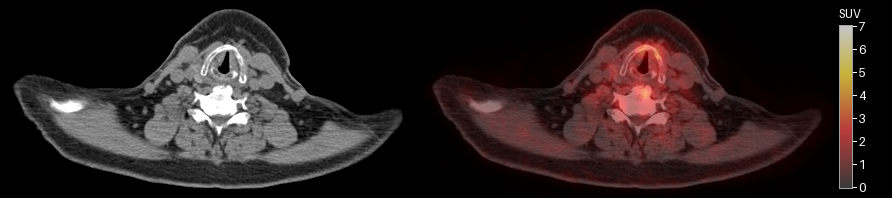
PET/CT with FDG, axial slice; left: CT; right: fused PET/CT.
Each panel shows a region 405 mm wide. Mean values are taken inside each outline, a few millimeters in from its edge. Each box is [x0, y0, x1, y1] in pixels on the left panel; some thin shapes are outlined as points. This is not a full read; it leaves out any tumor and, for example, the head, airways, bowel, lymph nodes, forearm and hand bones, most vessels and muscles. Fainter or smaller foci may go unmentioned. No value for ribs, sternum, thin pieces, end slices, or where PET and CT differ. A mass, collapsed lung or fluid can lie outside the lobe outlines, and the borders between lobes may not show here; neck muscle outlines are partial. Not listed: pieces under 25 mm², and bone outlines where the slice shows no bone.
Level of the lower cervical spine.
The right thyroid lobe is at [194, 67, 201, 82]. Left deep back muscles (part), [223, 128, 258, 156], SUVmean about 1.1. The right deep back muscles (part) are at [177, 125, 209, 153], SUVmean about 0.7. Right clavicle: [52, 100, 83, 111]. The cervical vertebrae (parts of two levels) are at [194, 86, 247, 113] and [188, 109, 209, 119] and [228, 112, 249, 122], SUVmean about 2.1.
A focus of increased uptake lies in the lower neck, left of the midline, in front of the spine, at [218, 44, 242, 60]; peak SUV 3.4 in this picture.